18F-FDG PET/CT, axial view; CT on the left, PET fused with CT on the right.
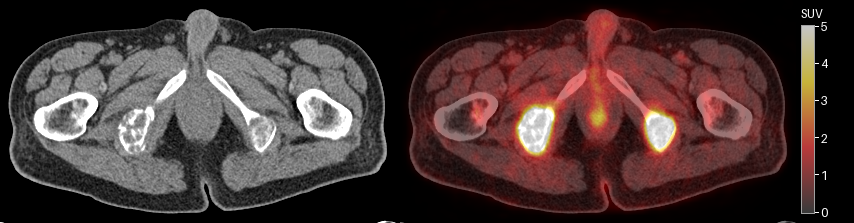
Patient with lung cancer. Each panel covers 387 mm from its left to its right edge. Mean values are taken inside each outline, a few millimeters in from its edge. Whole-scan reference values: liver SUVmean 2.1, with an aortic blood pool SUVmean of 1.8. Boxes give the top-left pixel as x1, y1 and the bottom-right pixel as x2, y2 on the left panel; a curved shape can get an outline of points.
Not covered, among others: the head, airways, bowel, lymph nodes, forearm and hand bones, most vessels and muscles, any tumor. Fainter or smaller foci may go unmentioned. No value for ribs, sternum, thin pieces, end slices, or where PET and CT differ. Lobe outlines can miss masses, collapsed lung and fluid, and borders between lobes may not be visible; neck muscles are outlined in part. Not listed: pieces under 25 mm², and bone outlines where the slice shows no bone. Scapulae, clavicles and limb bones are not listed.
The slice passes through the pelvis.
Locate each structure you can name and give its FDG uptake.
Structures:
Left gluteus maximus: x1=225 y1=142 x2=347 y2=189; SUVmean 0.8
Right gluteus maximus: x1=54 y1=144 x2=183 y2=192; SUVmean 0.8
Left iliopsoas: x1=293 y1=67 x2=315 y2=87; SUVmean 0.9
Right iliopsoas: x1=77 y1=68 x2=101 y2=89; SUVmean 0.8
Left hip bone: outline 205,68 221,76 248,110 275,124 272,140 263,150 254,147 250,127 241,111 211,83; SUVmean 1.4 away from the focus
Right hip bone: x1=119 y1=105 x2=153 y2=154 and outline 182,70 186,70 183,83 172,94 157,103 157,96 161,94 167,82; overlapped by the focus
A focus of increased uptake lies at the edge of the right hip bone, at x1=118 y1=106 x2=153 y2=152; peak above SUV 5, the top of the scale. Focal uptake in the left hip bone, at x1=246 y1=113 x2=274 y2=149: peak above SUV 5, the top of the scale.